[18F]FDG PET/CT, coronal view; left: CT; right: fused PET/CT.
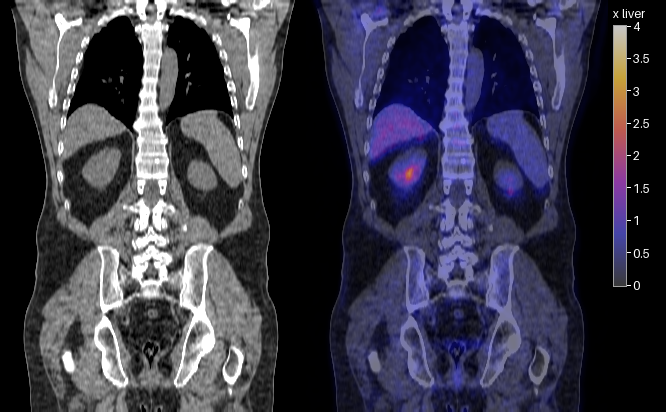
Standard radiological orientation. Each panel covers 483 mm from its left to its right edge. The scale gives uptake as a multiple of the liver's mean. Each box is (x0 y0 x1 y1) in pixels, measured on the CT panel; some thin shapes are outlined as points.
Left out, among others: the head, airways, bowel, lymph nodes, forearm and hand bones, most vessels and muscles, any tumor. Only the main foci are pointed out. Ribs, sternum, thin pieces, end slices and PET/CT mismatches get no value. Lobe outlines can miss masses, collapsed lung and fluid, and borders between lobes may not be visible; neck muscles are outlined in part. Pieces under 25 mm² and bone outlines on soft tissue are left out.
The plane lies in the back part of the trunk.
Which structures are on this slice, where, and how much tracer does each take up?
Structures:
- Left kidney: (187 159 216 189)
- Right kidney: (83 147 120 186); mean uptake 1.1 times the liver's
- Liver: (64 106 124 158); here 1.1 times the whole liver's mean
- Left lower lobe: (167 25 231 121); mean uptake 0.3 times the liver's
- Right lower lobe: (68 53 142 130); mean uptake 0.4 times the liver's
- Left upper lobe: (167 16 192 43)
- Right upper lobe: (84 16 140 68); mean uptake 0.3 times the liver's
- Spleen: (181 109 240 186); mean uptake 0.6 times the liver's
- Aorta: (159 50 177 108); mean uptake 0.6 times the liver's
- Left deep back muscles: (167 231 187 249)
- Right deep back muscles: (117 228 135 258)
- Left gluteus maximus: (247 325 258 361)
- Right gluteus maximus: (41 293 66 370); mean uptake 0.2 times the liver's
- Left gluteus medius: (209 256 255 345); mean uptake 0.3 times the liver's
- Right gluteus medius: (64 250 99 317); mean uptake 0.3 times the liver's
- Left gluteus minimus: (211 315 224 336)
- Left psoas: (172 181 180 199)
- Right psoas: (124 190 130 199)
- Left ilium, acetabulum and ischium: (174 243 214 386); mean uptake 0.4 times the liver's
- Right ilium and ischium: (94 247 127 386); mean uptake 0.4 times the liver's
- Sacrum: (118 272 184 305); mean uptake 0.4 times the liver's
- Left clavicle: (222 0 235 5)
- Left femur: (223 350 242 392); mean uptake 0.1 times the liver's
- Right femur: (63 353 74 374)
- Left humerus: (252 0 268 11)
- Left scapula: outline 246,12 249,12 250,19 248,31 249,55 252,59 253,56 256,56 258,69 258,86 251,108 246,105 246,97 250,86 246,37 237,27 227,21 227,16 230,16 231,19 240,19 241,16 246,15; mean uptake 0.3 times the liver's
- Right scapula: outline 56,12 60,12 60,15 63,16 63,18 66,19 67,22 75,22 76,19 80,19 80,21 79,24 75,24 74,27 69,27 61,37 57,53 58,65 54,81 56,102 55,105 50,105 50,91 51,87 53,86 53,72 56,71 57,47 60,36 58,25 56,24; mean uptake 0.5 times the liver's
- Vertebrae (parts of 17 levels): (137 0 147 8) and (155 0 175 5) and (137 6 145 21) and (157 6 165 18) and (155 22 159 24) and (141 25 161 40) and (143 41 161 52) and (144 53 160 68) and (143 69 158 80) and (141 81 155 93) and (140 94 155 108) and (137 109 161 124) and (137 125 164 139) and (137 140 166 155) and (136 159 167 177) and (137 178 150 193) and (152 178 166 193) and outline 138,200 142,200 143,205 147,206 149,212 143,230 140,230 140,212 124,208 124,206 132,206 and (153 200 174 230) and (134 218 138 230) and (162 218 166 227) and (183 225 185 230) and (137 228 164 246) and (132 240 136 249) and (134 247 169 264) and (135 262 147 271) and (154 262 164 271); mean uptake 0.6 times the liver's
- Right ribs: outline 125,6 127,9 131,9 131,11 126,12 126,15 116,15 115,18 110,18 109,21 104,21 103,24 98,24 100,19 104,19 105,16 109,16 110,12 117,12 118,9 124,9 and (135 25 139 33) and (82 37 87 46) and (76 53 82 61) and (71 69 77 77) and (67 84 74 93) and (63 100 69 108) and (61 119 65 127) and (58 144 62 155) and (58 172 61 183) and (64 200 68 208)
- Left ribs: outline 170,9 181,9 182,12 189,12 190,16 201,16 201,18 204,19 205,24 202,24 201,21 195,21 195,19 190,18 189,15 175,15 175,12 170,11 and (162 25 167 30) and (213 34 220 43) and (220 50 226 58) and (224 66 230 77) and (227 81 234 93) and (231 97 236 108) and (234 115 239 127) and (238 137 242 149) and (243 165 246 177) and (239 200 243 208)
Increased uptake in or close to the right kidney lies at (99 169 106 180); peak uptake 2.8 times the liver's mean.